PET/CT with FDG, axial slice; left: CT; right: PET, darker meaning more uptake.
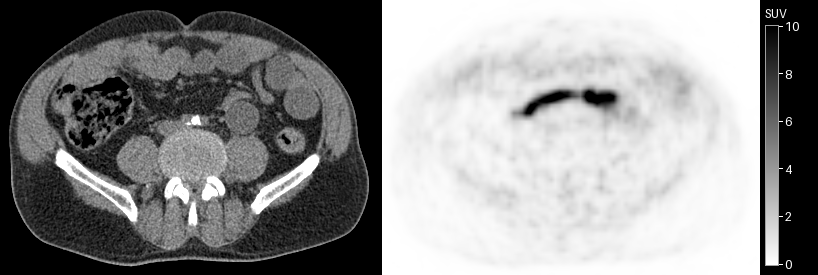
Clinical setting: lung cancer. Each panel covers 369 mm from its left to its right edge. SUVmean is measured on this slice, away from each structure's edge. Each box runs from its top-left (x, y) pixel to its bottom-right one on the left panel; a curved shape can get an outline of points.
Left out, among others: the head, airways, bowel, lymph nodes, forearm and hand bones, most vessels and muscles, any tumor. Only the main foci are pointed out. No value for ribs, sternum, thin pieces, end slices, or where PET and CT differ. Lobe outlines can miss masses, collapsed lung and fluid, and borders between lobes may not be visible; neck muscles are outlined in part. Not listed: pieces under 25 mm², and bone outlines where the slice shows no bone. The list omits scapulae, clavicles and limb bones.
Level of the iliac crests.
| Structure | Location | Uptake |
|---|---|---|
| left iliac artery | (196, 116) to (209, 126) | - |
| right iliac artery | (181, 114) to (197, 126) | - |
| right iliac vein | (165, 125) to (173, 130) | - |
| left deep back muscles | (202, 199) to (249, 244) | SUVmean about 0.9 |
| right deep back muscles | (142, 199) to (186, 246) | SUVmean about 0.8 |
| right gluteus medius | outline (67, 177) (106, 197) (117, 208) (118, 215) (110, 215) (77, 198) (65, 184) | SUVmean about 0.7 |
| left psoas | (228, 136) to (266, 176) | SUVmean about 0.9 |
| right psoas | (119, 137) to (158, 181) | SUVmean about 0.9 |
| left hip bone | outline (315, 153) (320, 158) (309, 175) (276, 196) (260, 212) (253, 212) (251, 203) (262, 188) (286, 176) | SUVmean about 1.3 |
| right hip bone | outline (59, 148) (94, 176) (127, 191) (137, 208) (137, 221) (131, 221) (120, 207) (98, 190) (57, 166) (54, 160) | SUVmean about 1.2 |
| vertebrae (parts of two levels) | (165, 177) to (180, 198) and (207, 177) to (224, 195) and (174, 185) to (187, 201) and (202, 185) to (217, 199) and (188, 203) to (195, 223) | - |
Further areas of uptake in the abdomen or pelvis: (131, 88) to (237, 117); peak over SUV 10, where the scale ends.